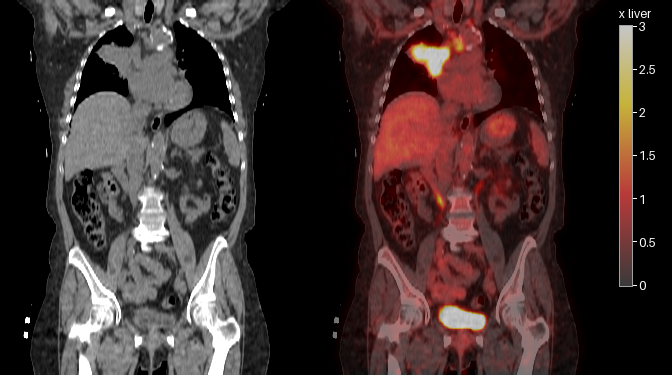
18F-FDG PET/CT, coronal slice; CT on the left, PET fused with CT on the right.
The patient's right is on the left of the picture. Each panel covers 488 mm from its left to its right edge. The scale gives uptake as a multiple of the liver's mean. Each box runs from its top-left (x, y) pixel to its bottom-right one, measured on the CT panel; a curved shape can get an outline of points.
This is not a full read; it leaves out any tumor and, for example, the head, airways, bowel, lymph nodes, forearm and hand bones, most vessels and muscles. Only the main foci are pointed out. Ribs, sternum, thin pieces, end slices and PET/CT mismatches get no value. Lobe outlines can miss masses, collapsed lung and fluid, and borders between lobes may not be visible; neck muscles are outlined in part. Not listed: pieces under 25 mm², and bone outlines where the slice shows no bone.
The plane lies in the middle of the trunk.
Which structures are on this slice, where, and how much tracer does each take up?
On this slice:
Left adrenal: (170, 150) to (180, 155)
Bladder: (134, 309) to (175, 327); peak above the display maximum of 3 x liver
Liver: (64, 91) to (131, 180) and (141, 137) to (145, 149); here 1.0 times the whole liver's mean
Lower lobe of the left lung: (187, 81) to (233, 118) and (165, 109) to (184, 124); about 0.2 x liver
Lower lobe of the right lung: (75, 75) to (127, 105); about 0.3 x liver
Middle lobe of the right lung: (91, 62) to (119, 77)
Upper lobe of the left lung: (174, 22) to (224, 90); about 0.3 x liver
Upper lobe of the right lung: outline (121, 25) (133, 37) (131, 43) (117, 43) (116, 40) (108, 40) (107, 43) (102, 43) (95, 50) (98, 58) (102, 59) (102, 61) (99, 61) (98, 65) (90, 66) (91, 74) (83, 74) (86, 62) (95, 44) (108, 31) (114, 31) (115, 28) (120, 28); about 0.3 x liver
Pancreas: (188, 147) to (205, 161)
Spleen: (221, 122) to (238, 165); about 0.7 x liver
Stomach with its contents: (171, 109) to (207, 146); about 0.9 x liver
Left lobe of the thyroid: (156, 0) to (164, 15)
Right lobe of the thyroid: (135, 0) to (143, 15)
Heart muscle: (165, 81) to (191, 111)
Left atrium: (131, 72) to (173, 102); about 0.8 x liver
Right atrium: (138, 100) to (143, 105)
Left ventricle: (168, 87) to (179, 102)
Aorta: (151, 131) to (164, 180) and (151, 31) to (171, 46); about 0.8 x liver
Left iliac artery: outline (167, 247) (172, 247) (178, 265) (182, 269) (180, 283) (178, 283) (177, 286) (175, 286) (175, 284) (178, 269) (172, 261) (171, 253) (167, 252)
Right iliac artery: (121, 250) to (133, 274)
Left iliac vein: (154, 241) to (166, 252)
Left external iliac vein: (179, 278) to (186, 293)
Right iliac vein: (128, 237) to (134, 249) and (118, 275) to (124, 290)
IVC: (126, 103) to (150, 205); about 0.7 x liver
Pulmonary artery: (138, 50) to (171, 68); about 0.7 x liver
Left gluteus medius: (220, 250) to (240, 315); about 0.2 x liver
Right gluteus medius: (60, 269) to (75, 321); about 0.3 x liver
Left gluteus minimus: (214, 266) to (228, 315); about 0.2 x liver
Right gluteus minimus: (75, 269) to (88, 315); about 0.3 x liver
Left iliopsoas muscle: outline (170, 206) (177, 224) (180, 225) (182, 231) (185, 231) (190, 241) (194, 265) (198, 265) (203, 250) (210, 250) (205, 271) (195, 286) (189, 286) (187, 283) (187, 278) (173, 249) (169, 224) and (206, 341) to (211, 349); about 0.2 x liver
Right iliopsoas muscle: (89, 234) to (126, 293) and (91, 337) to (97, 352); about 0.3 x liver
Left iliac bone and acetabulum: outline (216, 237) (224, 237) (226, 246) (220, 250) (215, 259) (212, 287) (215, 299) (211, 299) (210, 302) (201, 302) (195, 311) (191, 312) (190, 321) (187, 321) (187, 306) (192, 291) (195, 290) (195, 287) (205, 274); about 0.4 x liver
Left ischiopubic ramus: (166, 334) to (173, 346)
Right iliac bone and acetabulum: outline (73, 247) (78, 247) (101, 286) (105, 287) (105, 290) (115, 297) (120, 309) (120, 321) (118, 324) (116, 324) (116, 316) (111, 315) (111, 312) (104, 305) (95, 305) (92, 302) (91, 287) (85, 275) (80, 268) (77, 268) (76, 265) (71, 265) (69, 261) (69, 253); about 0.5 x liver
Right ischiopubic ramus: (135, 334) to (141, 346)
Left clavicle: (186, 9) to (195, 15)
Right clavicle: (105, 9) to (114, 15)
Left femur: (193, 303) to (239, 374); about 0.2 x liver
Right femur: (69, 306) to (112, 343) and (79, 353) to (90, 374); about 0.3 x liver
Vertebrae (parts of four levels): (148, 187) to (150, 190) and (140, 197) to (162, 211) and (135, 216) to (167, 233) and (141, 234) to (153, 249); about 0.6 x liver
Right ribs: (115, 22) to (121, 27) and (99, 31) to (104, 36) and (89, 47) to (91, 52) and (81, 59) to (85, 65) and (77, 72) to (80, 80) and (75, 84) to (78, 90) and (71, 97) to (75, 105) and (67, 116) to (70, 121) and (62, 134) to (65, 143) and (60, 166) to (63, 171)
Left ribs: (181, 19) to (187, 27) and (197, 31) to (203, 36) and (211, 44) to (215, 49) and (219, 53) to (223, 58) and (224, 69) to (228, 74) and (227, 81) to (230, 90) and (229, 97) to (234, 102) and (233, 112) to (237, 121) and (239, 131) to (242, 140) and (241, 162) to (244, 168)
An area of increased uptake lies in the chest, right of the midline, next to the upper lobe of the right lung, covering (102, 37) to (152, 77); peak above the display maximum of 3 x liver.